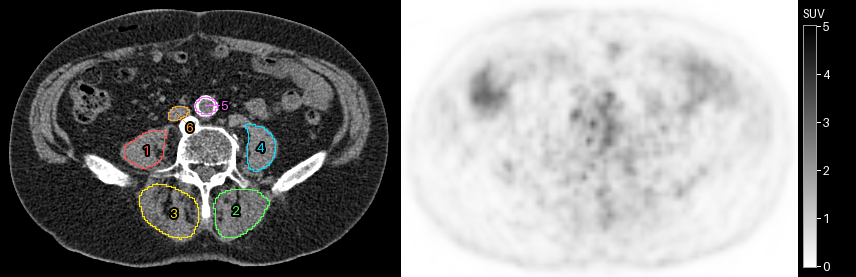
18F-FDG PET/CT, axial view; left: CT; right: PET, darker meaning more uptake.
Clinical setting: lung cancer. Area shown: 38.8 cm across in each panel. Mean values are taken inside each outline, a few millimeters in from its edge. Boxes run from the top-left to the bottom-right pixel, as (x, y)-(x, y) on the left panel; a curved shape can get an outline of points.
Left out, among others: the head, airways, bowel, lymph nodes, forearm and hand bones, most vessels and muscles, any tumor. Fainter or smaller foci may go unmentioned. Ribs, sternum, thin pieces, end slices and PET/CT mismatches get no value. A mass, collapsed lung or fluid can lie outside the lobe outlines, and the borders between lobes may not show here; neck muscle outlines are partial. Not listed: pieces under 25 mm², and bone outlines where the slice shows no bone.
Lower abdomen, at the iliac crests.
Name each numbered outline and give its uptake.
1: right psoas, SUVmean 0.8
2: left deep back muscles, SUVmean 0.8
3: right deep back muscles, SUVmean 0.7
4: left psoas, SUVmean 0.8
5: aorta, SUVmean 2.1
6: inferior vena cava, SUVmean 2.1
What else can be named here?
Left ilium: outline (321, 150) (326, 152) (326, 156) (312, 174) (277, 194) (272, 191) (273, 184) (287, 170); SUVmean 0.8
Right ilium: (84, 155)-(129, 185); SUVmean 0.9
Vertebra: outline (193, 118) (201, 127) (223, 129) (234, 140) (235, 168) (247, 181) (241, 186) (225, 176) (223, 183) (212, 186) (207, 195) (207, 217) (202, 217) (202, 195) (197, 185) (175, 176) (153, 176) (153, 173) (176, 162) (179, 141) (184, 136) (181, 129); SUVmean 1.5